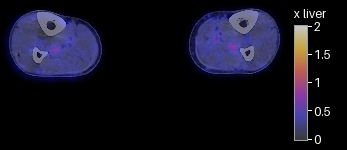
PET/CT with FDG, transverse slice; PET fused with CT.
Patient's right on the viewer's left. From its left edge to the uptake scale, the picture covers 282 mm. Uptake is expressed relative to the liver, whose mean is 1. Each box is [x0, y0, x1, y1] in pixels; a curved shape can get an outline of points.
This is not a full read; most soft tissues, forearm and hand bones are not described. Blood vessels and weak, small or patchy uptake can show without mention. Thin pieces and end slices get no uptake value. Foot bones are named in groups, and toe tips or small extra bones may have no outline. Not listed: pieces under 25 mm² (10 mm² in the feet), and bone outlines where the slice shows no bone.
The slice passes through the lower legs.
Left fibula: [240, 45, 255, 61]. The right fibula is at [31, 46, 46, 62]. The left tibia is at [229, 10, 258, 33], mean uptake 0.1 times the liver's. The right tibia is at [36, 11, 66, 35], mean uptake 0.1 times the liver's.